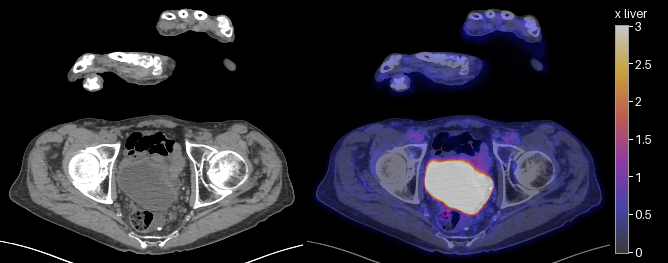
[18F]FDG PET/CT, axial slice; left: CT; right: fused PET/CT.
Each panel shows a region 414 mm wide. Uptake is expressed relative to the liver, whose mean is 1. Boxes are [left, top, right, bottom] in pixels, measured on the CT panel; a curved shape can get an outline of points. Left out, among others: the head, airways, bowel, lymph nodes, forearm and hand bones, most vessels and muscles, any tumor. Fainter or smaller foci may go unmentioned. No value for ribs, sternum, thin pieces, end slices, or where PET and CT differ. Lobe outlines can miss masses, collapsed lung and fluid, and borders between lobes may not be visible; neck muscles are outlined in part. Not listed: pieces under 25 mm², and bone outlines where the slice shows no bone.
Pelvic level.
Urinary bladder, [118, 158, 177, 201], peak above 3 times the liver's mean, the top of the scale. The left external iliac or femoral artery is at [203, 132, 211, 139]. Right external iliac or femoral artery: [99, 129, 107, 136]. Left external iliac or femoral vein: [197, 136, 203, 142]. Right external iliac or femoral vein at [107, 133, 116, 142]. The left gluteus maximus is at outline 268,198 272,200 266,207 239,221 188,242 179,240 182,231 203,217 220,209 255,204, mean uptake 0.2 times the liver's. Right gluteus maximus outline 36,193 54,202 83,207 108,217 126,232 132,242 99,233 49,210 36,200: mean uptake 0.2 times the liver's. Left gluteus medius, [245, 156, 277, 202], mean uptake 0.2 times the liver's. Right gluteus medius [29, 148, 63, 199]: mean uptake 0.3 times the liver's. Left gluteus minimus, outline 257,154 262,156 262,172 251,189 242,194 237,194 241,186 252,176 256,166, mean uptake 0.3 times the liver's. Right gluteus minimus, outline 54,143 56,144 56,165 81,195 67,190 54,178 48,157 49,148, mean uptake 0.3 times the liver's. Left iliopsoas, [211, 130, 239, 147], mean uptake 0.3 times the liver's. The right iliopsoas is at [65, 126, 103, 144], mean uptake 0.3 times the liver's. Left ilium, acetabulum and superior pubic ramus, [185, 140, 231, 207], mean uptake 0.2 times the liver's. Right hip bone around the acetabulum [74, 143, 120, 203]: mean uptake 0.2 times the liver's. The right acetabulum is at [72, 156, 77, 166]. The sacrum is at outline 132,232 141,237 165,237 174,232 176,233 162,245 158,241 147,241 145,246 142,246 137,238 130,235. Left femur [207, 150, 247, 189]: mean uptake 0.1 times the liver's. Right femur [68, 153, 99, 182]: mean uptake 0.1 times the liver's.
On PET there is increased uptake at [118, 160, 186, 214], in or next to the urinary bladder (peak above 3 times the liver's mean, the top of the scale).